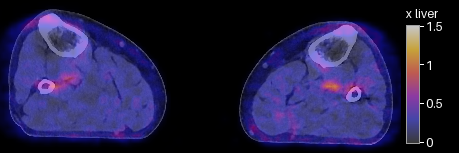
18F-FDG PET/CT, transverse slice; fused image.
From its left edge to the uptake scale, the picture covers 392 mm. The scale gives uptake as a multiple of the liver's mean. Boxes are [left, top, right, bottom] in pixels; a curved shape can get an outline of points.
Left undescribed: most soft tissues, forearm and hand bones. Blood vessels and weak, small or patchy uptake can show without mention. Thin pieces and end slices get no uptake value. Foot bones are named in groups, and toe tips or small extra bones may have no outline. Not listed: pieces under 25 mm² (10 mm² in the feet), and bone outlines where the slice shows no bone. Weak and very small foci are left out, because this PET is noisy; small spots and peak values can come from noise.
The slice passes through the lower legs.
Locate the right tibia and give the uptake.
At [38, 12, 87, 56]; about 0.2 x liver.
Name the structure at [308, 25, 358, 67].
Left tibia, about 0.2 x liver.
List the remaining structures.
Right fibula: [38, 78, 53, 93]
Left fibula: [346, 86, 361, 101]